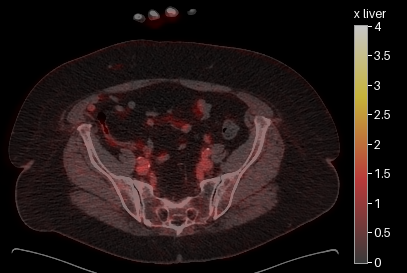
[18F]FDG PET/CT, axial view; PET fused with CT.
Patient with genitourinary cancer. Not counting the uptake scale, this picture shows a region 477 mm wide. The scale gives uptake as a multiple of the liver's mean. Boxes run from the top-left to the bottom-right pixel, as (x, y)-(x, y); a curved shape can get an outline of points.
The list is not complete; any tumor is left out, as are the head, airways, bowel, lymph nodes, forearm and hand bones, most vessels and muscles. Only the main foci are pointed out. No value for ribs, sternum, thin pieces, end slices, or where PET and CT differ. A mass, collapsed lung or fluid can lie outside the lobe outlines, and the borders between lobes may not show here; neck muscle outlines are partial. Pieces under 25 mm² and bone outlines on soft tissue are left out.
The slice passes through the pelvis.
| Structure | Location | Uptake |
|---|---|---|
| left iliac artery | (205, 148)-(208, 155) | - |
| right iliac artery | (136, 157)-(144, 163) | - |
| left iliac vein | (201, 159)-(213, 170) | about 0.9 x liver |
| right iliac vein | (136, 164)-(147, 174) | - |
| left paraspinal muscles | (188, 227)-(197, 233) | - |
| right paraspinal muscles | (157, 227)-(173, 234) | - |
| left gluteus maximus | (222, 186)-(276, 227) | about 0.3 x liver |
| right gluteus maximus | outline (76, 190) (111, 205) (118, 212) (132, 218) (142, 226) (146, 233) (137, 234) (126, 231) (81, 209) (69, 197) (70, 192) | about 0.2 x liver |
| left gluteus medius | outline (272, 133) (278, 136) (281, 144) (278, 168) (263, 185) (244, 198) (235, 201) (235, 193) (239, 184) (248, 171) (262, 158) | about 0.3 x liver |
| right gluteus medius | outline (69, 146) (74, 147) (87, 168) (115, 192) (117, 196) (115, 202) (79, 187) (69, 178) (64, 164) (64, 153) | about 0.3 x liver |
| right gluteus minimus | outline (77, 138) (80, 139) (85, 147) (91, 163) (104, 178) (84, 163) (76, 143) | - |
| left iliopsoas muscle | (209, 127)-(255, 170) | about 0.2 x liver |
| right iliopsoas muscle | (93, 139)-(135, 175) | about 0.2 x liver |
| left iliac bone | outline (257, 115) (270, 120) (264, 133) (260, 152) (241, 173) (228, 208) (214, 219) (213, 201) (219, 183) (218, 178) (225, 173) (235, 171) (249, 156) (256, 142) (254, 118) | about 0.4 x liver |
| right iliac bone | outline (82, 124) (90, 125) (91, 142) (102, 163) (116, 175) (128, 177) (135, 182) (133, 186) (140, 206) (139, 221) (124, 208) (112, 181) (92, 163) (87, 146) (78, 130) (78, 126) | about 0.4 x liver |
| sacrum | (135, 178)-(218, 235) | about 0.4 x liver |